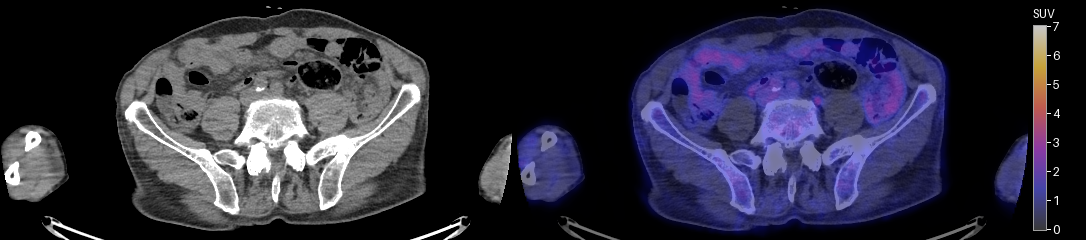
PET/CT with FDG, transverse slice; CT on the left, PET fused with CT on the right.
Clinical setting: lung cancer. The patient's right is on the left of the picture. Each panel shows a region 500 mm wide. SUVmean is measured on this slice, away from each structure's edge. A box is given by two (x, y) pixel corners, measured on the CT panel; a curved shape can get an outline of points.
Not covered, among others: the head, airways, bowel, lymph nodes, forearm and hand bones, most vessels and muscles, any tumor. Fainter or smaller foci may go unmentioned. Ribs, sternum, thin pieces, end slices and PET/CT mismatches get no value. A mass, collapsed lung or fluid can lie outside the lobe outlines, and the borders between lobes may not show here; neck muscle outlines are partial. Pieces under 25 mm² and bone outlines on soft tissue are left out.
Pelvic level.
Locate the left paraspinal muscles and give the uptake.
At (283, 175)-(314, 210); mean SUV 0.9.
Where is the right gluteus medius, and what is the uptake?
At (132, 130)-(210, 193); mean SUV 0.8.
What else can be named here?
Vertebra: (235, 100)-(307, 145) and (256, 153)-(267, 170) and (288, 157)-(296, 167); mean SUV 1.6
Left gluteus maximus: (346, 184)-(375, 204); mean SUV 0.8
Right iliacus muscle: (168, 131)-(202, 147)
Left common iliac artery: (271, 81)-(283, 93)
Right gluteus maximus: (180, 195)-(212, 217); mean SUV 0.7
Sacrum: (288, 137)-(341, 164) and (213, 150)-(243, 168) and (246, 157)-(258, 165) and (273, 179)-(278, 188); mean SUV 1.1
Right iliac bone: outline (134, 101) (142, 102) (157, 125) (173, 140) (210, 154) (231, 178) (237, 196) (235, 213) (215, 204) (214, 186) (196, 162) (126, 118) (125, 112); mean SUV 1.5
Right common iliac vein: (240, 89)-(255, 105)
Right common iliac artery: (254, 75)-(267, 91)
Right psoas muscle: (202, 97)-(239, 137); mean SUV 0.5
Left iliac bone: outline (407, 84) (417, 87) (419, 99) (354, 152) (341, 177) (339, 198) (331, 206) (320, 208) (320, 176) (340, 149) (342, 137) (355, 138) (372, 131) (388, 114); mean SUV 1.4
Right paraspinal muscles: (240, 176)-(270, 213); mean SUV 0.9
Left psoas muscle: (306, 92)-(346, 131); mean SUV 0.5
Left iliacus muscle: outline (386, 108) (388, 109) (382, 120) (370, 130) (354, 136) (345, 133) (348, 129) (371, 121)
Left common iliac vein: (262, 91)-(271, 94)
Left gluteus medius: (347, 110)-(415, 183); mean SUV 0.8